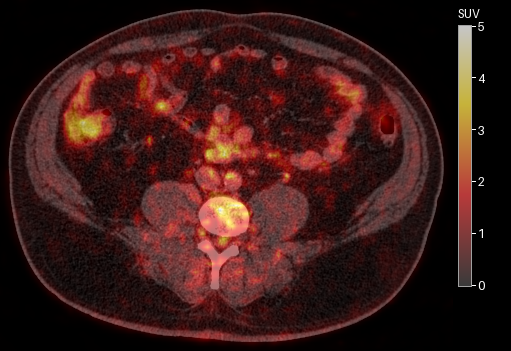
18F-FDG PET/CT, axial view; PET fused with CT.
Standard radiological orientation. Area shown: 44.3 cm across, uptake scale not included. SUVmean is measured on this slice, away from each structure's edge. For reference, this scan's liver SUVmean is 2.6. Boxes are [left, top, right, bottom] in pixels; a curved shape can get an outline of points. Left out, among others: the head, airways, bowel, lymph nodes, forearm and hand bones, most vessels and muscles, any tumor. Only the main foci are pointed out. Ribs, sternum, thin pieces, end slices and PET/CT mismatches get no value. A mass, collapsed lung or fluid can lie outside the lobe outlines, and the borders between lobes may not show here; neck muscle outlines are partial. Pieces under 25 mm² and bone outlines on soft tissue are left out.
Abdominal level.
Aorta, [223, 171, 241, 190], SUVmean about 2.2, below the liver. The inferior vena cava is at [196, 166, 219, 188], SUVmean about 1.7, below the liver. Left deep back muscles, [223, 252, 292, 302], SUVmean about 0.9. Right deep back muscles [146, 245, 208, 299]: SUVmean about 0.9. Left psoas, [251, 186, 305, 239], SUVmean about 0.7. Right psoas, [143, 182, 199, 231], SUVmean about 0.9. Vertebra [199, 197, 248, 236] and outline 203,242 207,242 217,254 222,254 231,246 238,249 238,253 231,254 219,266 216,288 211,287 213,262 208,252 199,248 199,243: SUVmean about 2.5.